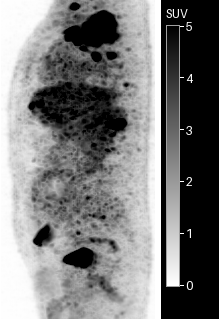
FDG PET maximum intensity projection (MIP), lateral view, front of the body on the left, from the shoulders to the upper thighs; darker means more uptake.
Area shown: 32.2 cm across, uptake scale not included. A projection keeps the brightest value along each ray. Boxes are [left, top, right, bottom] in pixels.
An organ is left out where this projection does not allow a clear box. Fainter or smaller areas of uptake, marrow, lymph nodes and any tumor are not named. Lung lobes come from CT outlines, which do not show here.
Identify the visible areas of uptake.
Visible uptake, head to foot:
Liver: [23, 68, 126, 155]; projected value about SUV 4.3
Urinary bladder: [60, 246, 96, 269]; peak above SUV 5, the top of the scale
Kidney region: [78, 120, 116, 179]; peak above SUV 5, the top of the scale
An area of increased uptake lies at the level of the chest, covering [63, 10, 119, 52]; peak above SUV 5, the top of the scale. Focal uptake at the level of the lower neck or upper chest, at [69, 2, 80, 10]: peak above SUV 5, the top of the scale. Focal uptake at the level of the abdomen, at [104, 117, 127, 137]: peak above SUV 5, the top of the scale. A focus of increased uptake lies at the level of the chest, at [90, 51, 101, 62]; peak above SUV 5, the top of the scale. There is a focus of increased uptake at the level of the chest (peak above SUV 5, the top of the scale), at [106, 51, 116, 60]. A focus of increased uptake lies at the level of the abdomen, at [29, 102, 36, 108]; peak above SUV 5, the top of the scale. At the edge of a vertebra, degenerative change or muscle can take up FDG; infection, inflammation or a tumor can look the same.
Further increased uptake at [33, 225, 49, 244] (peak above SUV 5, the top of the scale) lies outside the named organs, though on this projection it may overlap them.